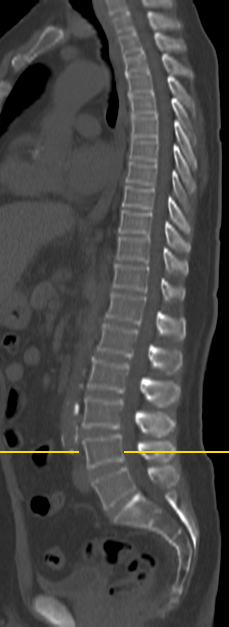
Sagittal CT along the spine; the yellow line, broken over the vertebra, marks the level of the next picture.
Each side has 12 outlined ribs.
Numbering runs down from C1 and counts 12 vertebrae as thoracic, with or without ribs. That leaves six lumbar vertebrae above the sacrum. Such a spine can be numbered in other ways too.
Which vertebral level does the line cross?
Level: L5.
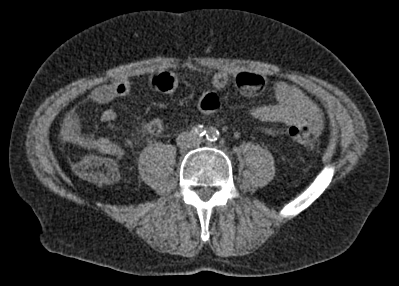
Axial CT, soft-tissue window.
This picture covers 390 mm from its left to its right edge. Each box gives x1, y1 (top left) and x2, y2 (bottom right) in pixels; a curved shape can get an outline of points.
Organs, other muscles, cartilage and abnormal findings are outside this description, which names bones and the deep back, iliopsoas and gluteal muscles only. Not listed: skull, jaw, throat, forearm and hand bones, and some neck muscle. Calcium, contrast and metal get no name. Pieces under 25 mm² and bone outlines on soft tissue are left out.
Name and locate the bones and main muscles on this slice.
L5 vertebra: x1=179 y1=147 x2=237 y2=240. The left ilium is at outline 327,164 334,166 334,173 325,190 294,216 281,216 282,207 306,191. The left deep back muscles are at x1=213 y1=204 x2=272 y2=254. The right deep back muscles are at x1=139 y1=206 x2=198 y2=253. The left psoas is at x1=236 y1=143 x2=272 y2=188. Right psoas at x1=139 y1=143 x2=175 y2=190.